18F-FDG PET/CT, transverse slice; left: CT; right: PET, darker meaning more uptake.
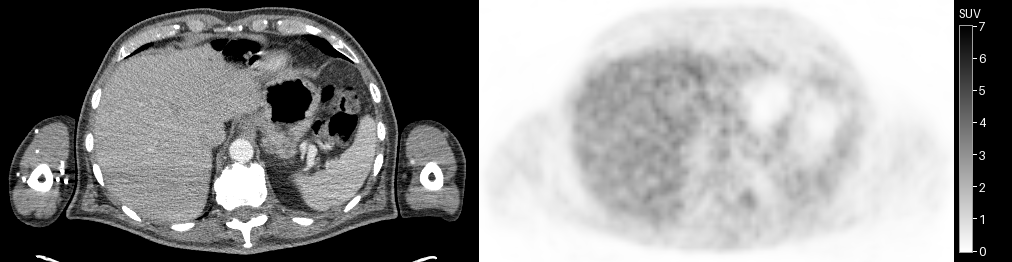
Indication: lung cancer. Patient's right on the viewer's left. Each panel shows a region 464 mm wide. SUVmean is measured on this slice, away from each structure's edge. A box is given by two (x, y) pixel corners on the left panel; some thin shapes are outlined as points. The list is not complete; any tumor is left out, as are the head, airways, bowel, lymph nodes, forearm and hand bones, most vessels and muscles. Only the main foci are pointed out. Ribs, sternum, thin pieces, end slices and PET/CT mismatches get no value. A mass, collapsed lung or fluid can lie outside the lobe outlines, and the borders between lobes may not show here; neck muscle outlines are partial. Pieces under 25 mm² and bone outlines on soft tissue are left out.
Lower chest and upper abdomen.
Anatomy and uptake:
- Liver: (95, 44)-(263, 220); SUVmean about 2.4
- Right middle lobe: (136, 43)-(151, 51)
- Left upper lobe: (307, 35)-(341, 56)
- Spleen: (293, 115)-(375, 210); SUVmean about 1.8, below the liver
- Stomach: (245, 75)-(318, 159); SUVmean about 0.8, well below the liver
- Right ventricle: (259, 52)-(286, 71)
- Aorta: (229, 138)-(252, 162); SUVmean about 2.1, similar to the liver
- Inferior vena cava: (204, 127)-(224, 146); SUVmean about 1.9, below the liver
- Portal and splenic vein: (307, 144)-(317, 166)
- Left deep back muscles: (253, 218)-(301, 242); SUVmean about 1.2
- Right deep back muscles: (195, 221)-(241, 243); SUVmean about 1.0
- Left humerus: (420, 162)-(442, 190); SUVmean about 0.5
- Right humerus: (27, 164)-(52, 191); SUVmean about 0.6
- Vertebra: (215, 164)-(264, 210) and outline (259, 217) (266, 219) (263, 223) (253, 225) (249, 229) (251, 245) (245, 247) (245, 238) (241, 229) (229, 227) (227, 223) (231, 223) (233, 220) (248, 223) (252, 218)
- Right ribs: (118, 47)-(126, 60) and (92, 91)-(100, 108) and (87, 134)-(92, 151) and (93, 164)-(103, 185) and (122, 206)-(140, 220) and (173, 223)-(194, 230)
- Left ribs: (333, 41)-(358, 62) and (370, 84)-(380, 102) and (378, 123)-(385, 139) and (375, 155)-(381, 174) and (344, 197)-(358, 211) and (293, 218)-(311, 223)